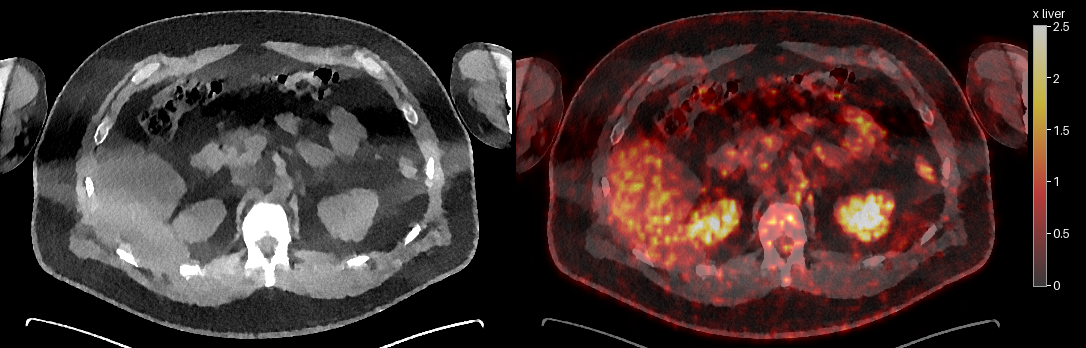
FDG PET/CT, transverse slice; left: CT; right: fused PET/CT.
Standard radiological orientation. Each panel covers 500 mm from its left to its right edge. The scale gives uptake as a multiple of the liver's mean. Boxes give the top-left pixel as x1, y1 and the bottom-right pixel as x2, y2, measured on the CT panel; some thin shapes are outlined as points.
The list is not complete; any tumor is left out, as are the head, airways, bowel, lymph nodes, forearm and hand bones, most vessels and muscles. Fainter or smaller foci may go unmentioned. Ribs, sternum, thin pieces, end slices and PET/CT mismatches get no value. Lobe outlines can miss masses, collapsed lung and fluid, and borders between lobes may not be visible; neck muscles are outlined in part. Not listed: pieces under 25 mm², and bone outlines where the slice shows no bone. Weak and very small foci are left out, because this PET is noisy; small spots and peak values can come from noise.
Abdominal level.
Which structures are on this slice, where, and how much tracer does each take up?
| Structure | Location | Uptake |
|---|---|---|
| left kidney | x1=318 y1=188 x2=378 y2=239 | mean uptake 2.0 times the liver's |
| right kidney | x1=169 y1=199 x2=226 y2=242 | mean uptake 1.9 times the liver's |
| liver | x1=95 y1=148 x2=185 y2=268 | here 1.0 times the whole liver's mean |
| pancreas | x1=221 y1=128 x2=260 y2=169 | mean uptake 0.6 times the liver's |
| aorta | x1=272 y1=176 x2=292 y2=196 | mean uptake 1.1 times the liver's |
| inferior vena cava | x1=232 y1=170 x2=252 y2=185 | mean uptake 0.6 times the liver's |
| left deep back muscles | x1=277 y1=257 x2=367 y2=296 | mean uptake 0.3 times the liver's |
| right deep back muscles | x1=174 y1=261 x2=263 y2=302 | mean uptake 0.2 times the liver's |
| left humerus | x1=505 y1=73 x2=511 y2=132 | - |
| vertebrae (parts of two levels) | x1=244 y1=203 x2=289 y2=268 and x1=273 y1=254 x2=281 y2=264 and x1=252 y1=256 x2=266 y2=268 and x1=267 y1=272 x2=272 y2=285 | mean uptake 0.9 times the liver's |
| right ribs | x1=95 y1=123 x2=108 y2=143 and x1=86 y1=178 x2=93 y2=196 and x1=117 y1=249 x2=137 y2=265 and x1=179 y1=265 x2=200 y2=274 | - |
| left ribs | x1=403 y1=106 x2=417 y2=123 and x1=428 y1=158 x2=433 y2=177 and x1=405 y1=224 x2=419 y2=243 and x1=346 y1=257 x2=368 y2=265 | - |
On PET there is increased uptake at x1=326 y1=196 x2=366 y2=229 and x1=344 y1=233 x2=352 y2=239, in or next to the left kidney (highest among them: peak over 2.5 x liver, where the scale ends). Increased uptake in or close to the right kidney lies at x1=174 y1=221 x2=187 y2=236, x1=191 y1=216 x2=211 y2=234 and x1=207 y1=202 x2=218 y2=224; highest among them: peak over 2.5 x liver, where the scale ends.